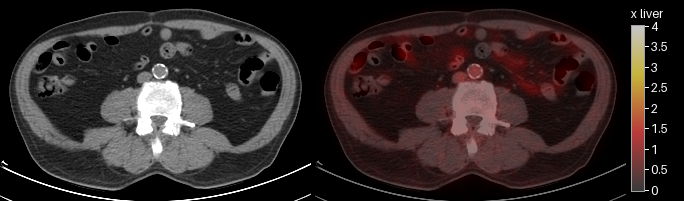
PET/CT with FDG, axial view; left: CT; right: fused PET/CT.
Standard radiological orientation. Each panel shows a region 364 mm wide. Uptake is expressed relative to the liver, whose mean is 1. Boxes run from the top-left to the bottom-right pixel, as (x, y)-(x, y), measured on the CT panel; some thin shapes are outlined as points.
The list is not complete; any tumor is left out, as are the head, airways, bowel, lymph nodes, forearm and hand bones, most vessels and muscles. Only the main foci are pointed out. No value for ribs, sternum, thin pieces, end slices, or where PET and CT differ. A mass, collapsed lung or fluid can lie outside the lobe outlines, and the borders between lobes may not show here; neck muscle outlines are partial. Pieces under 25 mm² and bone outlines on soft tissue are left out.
The slice passes through the abdomen.
[{"structure": "aorta", "location": "(152, 63)-(166, 78)"}, {"structure": "IVC", "location": "(138, 71)-(151, 82)"}, {"structure": "left paraspinal muscles", "location": "(164, 131)-(210, 170)", "uptake": "about 0.3 x liver"}, {"structure": "right paraspinal muscles", "location": "(104, 132)-(150, 170)", "uptake": "about 0.3 x liver"}, {"structure": "left psoas muscle", "location": "(182, 89)-(210, 123)", "uptake": "about 0.3 x liver"}, {"structure": "right psoas muscle", "location": "(103, 89)-(134, 121)", "uptake": "about 0.3 x liver"}, {"structure": "vertebrae (parts of two levels)", "location": "(136, 82)-(194, 135) and (142, 125)-(151, 133) and (163, 127)-(171, 134) and (152, 139)-(161, 152)", "uptake": "about 0.5 x liver"}]